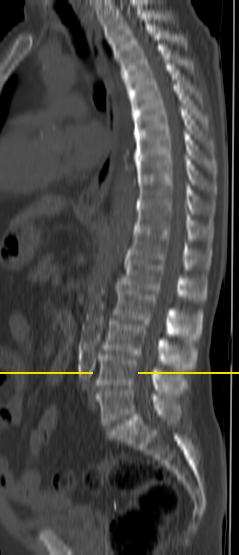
Sagittal CT along the spine; the yellow line, broken over the vertebra, marks the level of the next picture.
The line crosses the L4 vertebral body.
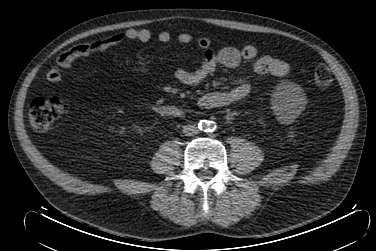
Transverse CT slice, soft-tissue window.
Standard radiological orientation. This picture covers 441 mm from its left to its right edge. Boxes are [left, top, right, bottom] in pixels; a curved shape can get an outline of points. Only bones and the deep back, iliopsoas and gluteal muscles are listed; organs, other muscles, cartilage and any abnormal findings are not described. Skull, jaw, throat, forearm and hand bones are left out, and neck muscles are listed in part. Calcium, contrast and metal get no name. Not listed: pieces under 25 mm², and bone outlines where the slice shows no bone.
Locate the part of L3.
At [190, 183, 195, 192] and [212, 184, 218, 190].
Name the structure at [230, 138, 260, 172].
Left psoas.
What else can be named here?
Right deep back muscles: [153, 187, 200, 224]
Right psoas: [154, 141, 180, 173]
L4 vertebra: outline 199,138 211,139 223,146 226,167 239,179 228,179 223,183 224,189 221,191 217,182 210,183 205,192 205,208 204,190 200,184 192,181 189,191 185,191 182,179 167,179 183,171 186,147
Left deep back muscles: [211, 184, 259, 224]